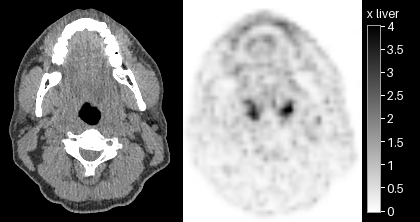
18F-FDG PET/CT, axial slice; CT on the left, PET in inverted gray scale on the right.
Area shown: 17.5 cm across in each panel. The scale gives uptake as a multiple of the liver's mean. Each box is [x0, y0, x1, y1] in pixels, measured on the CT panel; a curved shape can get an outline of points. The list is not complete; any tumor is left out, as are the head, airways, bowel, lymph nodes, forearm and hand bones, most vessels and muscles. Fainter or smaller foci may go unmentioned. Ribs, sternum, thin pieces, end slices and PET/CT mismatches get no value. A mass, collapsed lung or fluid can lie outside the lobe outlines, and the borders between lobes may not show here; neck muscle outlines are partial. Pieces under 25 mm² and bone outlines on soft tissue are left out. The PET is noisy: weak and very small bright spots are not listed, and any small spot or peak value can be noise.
Level of the upper cervical spine.
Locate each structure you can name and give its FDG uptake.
Cervical vertebra: [64, 131, 121, 175]; mean uptake 0.4 times the liver's
A focus of increased uptake lies at the level of the upper neck, near the midline, in front of the spine, at [88, 98, 111, 123]; peak over 4 x liver, where the scale ends. A focus of increased uptake lies at the level of the upper neck, right of the midline, in front of the spine, at [59, 98, 80, 121]; peak uptake 3.7 times the liver's mean. An area of increased uptake lies at the level of the upper neck, over 4 cm in front of the spine, near the midline, covering [47, 16, 115, 49]; peak uptake 2.6 times the liver's mean.